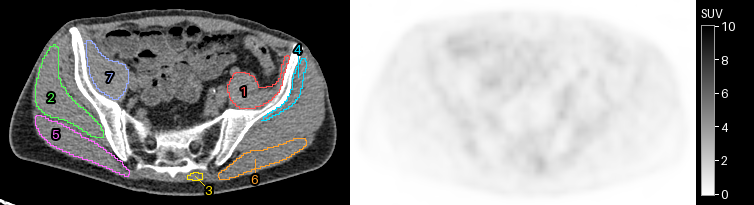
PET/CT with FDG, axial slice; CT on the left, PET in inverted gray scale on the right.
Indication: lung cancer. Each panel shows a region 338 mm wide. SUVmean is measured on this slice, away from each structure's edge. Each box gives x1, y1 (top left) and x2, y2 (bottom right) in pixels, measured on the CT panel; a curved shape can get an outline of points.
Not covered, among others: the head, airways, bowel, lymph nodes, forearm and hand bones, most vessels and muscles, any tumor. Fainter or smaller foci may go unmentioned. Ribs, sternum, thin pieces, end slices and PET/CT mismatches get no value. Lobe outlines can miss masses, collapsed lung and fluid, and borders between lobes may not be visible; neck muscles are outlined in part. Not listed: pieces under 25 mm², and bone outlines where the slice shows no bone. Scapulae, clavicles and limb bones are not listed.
The slice passes through the pelvis.
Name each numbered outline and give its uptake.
1: left iliopsoas, SUVmean about 0.9
2: right gluteus medius, SUVmean about 0.7
3: left deep back muscles
4: left gluteus minimus, SUVmean about 0.8
5: right gluteus maximus, SUVmean about 0.5
6: left gluteus maximus, SUVmean about 0.6
7: right iliopsoas, SUVmean about 0.8
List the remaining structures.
Left iliac artery: x1=230 y1=67 x2=238 y2=74
Left iliac vein: x1=215 y1=86 x2=228 y2=102
Right iliac vein: x1=129 y1=78 x2=138 y2=89
Right deep back muscles: x1=139 y1=169 x2=166 y2=179
Left gluteus medius: outline 309,66 319,73 322,83 319,120 305,131 241,148 241,143 250,133 298,100 303,91 304,73; SUVmean about 0.6
Right gluteus minimus: outline 64,38 68,38 71,49 72,75 89,108 69,91 62,77 59,46; SUVmean about 0.7
Left hip bone: outline 296,43 302,46 302,50 290,78 289,96 279,107 259,117 242,135 230,156 217,165 227,128 225,112 258,109 273,100 285,81; SUVmean about 1.3
Right hip bone: outline 70,28 77,29 80,34 90,82 120,109 118,120 123,138 123,159 114,153 98,111 76,84; SUVmean about 1.2
Sacrum: x1=121 y1=114 x2=226 y2=176; SUVmean about 1.1